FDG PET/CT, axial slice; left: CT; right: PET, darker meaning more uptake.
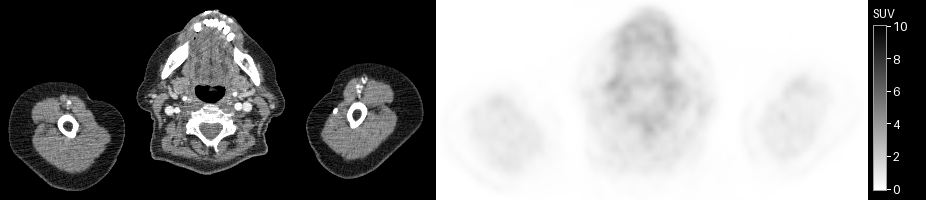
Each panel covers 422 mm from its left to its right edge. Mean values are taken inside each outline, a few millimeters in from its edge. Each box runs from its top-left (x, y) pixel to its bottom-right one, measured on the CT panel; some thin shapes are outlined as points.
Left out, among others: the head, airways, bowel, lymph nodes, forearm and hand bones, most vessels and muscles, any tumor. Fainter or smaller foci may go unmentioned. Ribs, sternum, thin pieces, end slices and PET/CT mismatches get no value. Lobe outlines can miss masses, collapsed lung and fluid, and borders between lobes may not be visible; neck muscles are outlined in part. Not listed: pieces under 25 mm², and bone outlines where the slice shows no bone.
Level of the upper cervical spine.
[{"structure": "left humerus", "location": "(347, 101) to (366, 127)", "uptake": "SUVmean 0.7"}, {"structure": "right humerus", "location": "(58, 114) to (77, 137)", "uptake": "SUVmean 0.9"}, {"structure": "cervical vertebrae (parts of two levels)", "location": "(205, 104) to (216, 109) and (186, 108) to (234, 150)"}]